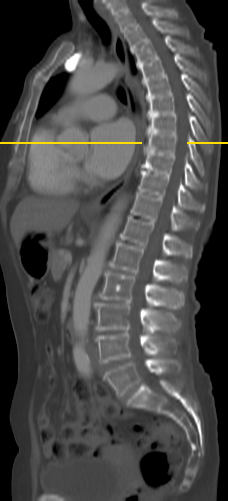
The yellow line on this side view shows where the following axial slice lies.
The line runs through the body of T8.
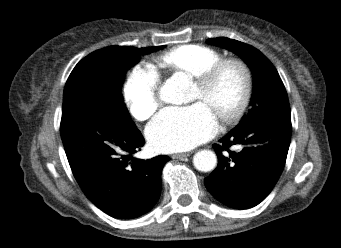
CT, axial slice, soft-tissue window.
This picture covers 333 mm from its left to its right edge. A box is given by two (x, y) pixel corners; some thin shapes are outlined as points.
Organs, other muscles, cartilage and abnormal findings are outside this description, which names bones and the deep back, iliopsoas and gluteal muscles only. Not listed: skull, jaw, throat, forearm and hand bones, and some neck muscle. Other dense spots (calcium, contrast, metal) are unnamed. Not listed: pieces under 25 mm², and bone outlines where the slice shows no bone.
Part of T7: (182, 216)-(188, 227). The T8 vertebra is at (157, 164)-(214, 221). Left 4th rib at (231, 33)-(244, 41). Left 5th rib: (279, 68)-(288, 90). Left 6th rib: (291, 108)-(296, 129). Left 7th rib: (286, 142)-(294, 169). The left 8th rib is at outline (271, 194) (273, 196) (264, 209) (250, 216) (222, 215) (211, 205) (225, 210) (250, 210) (261, 204). Right 5th rib at (61, 53)-(82, 83). Right 6th rib at (54, 108)-(60, 130). Right 7th rib at (60, 147)-(73, 181). Right 8th rib: outline (92, 207) (122, 222) (136, 221) (157, 208) (160, 210) (150, 223) (133, 227) (115, 227) (98, 215). Sternum at (152, 29)-(189, 44). The left scapula is at (296, 163)-(311, 181). Left deep back muscles: (191, 214)-(222, 229). Right deep back muscles at (151, 216)-(181, 232).